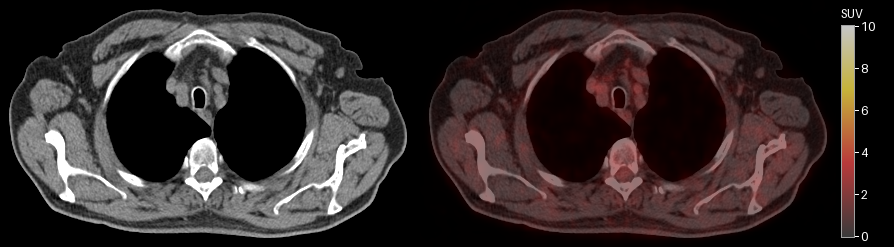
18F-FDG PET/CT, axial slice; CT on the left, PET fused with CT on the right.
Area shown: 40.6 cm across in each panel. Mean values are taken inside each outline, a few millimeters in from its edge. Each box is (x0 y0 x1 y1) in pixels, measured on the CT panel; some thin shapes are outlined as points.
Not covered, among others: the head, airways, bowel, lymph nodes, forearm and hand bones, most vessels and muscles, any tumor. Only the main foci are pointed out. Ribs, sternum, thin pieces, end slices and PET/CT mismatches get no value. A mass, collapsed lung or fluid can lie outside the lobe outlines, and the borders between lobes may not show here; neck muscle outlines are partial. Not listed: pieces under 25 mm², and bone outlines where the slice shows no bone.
The slice passes through the chest.
Upper lobe of the left lung, (214 50 303 177), mean SUV 0.3. Upper lobe of the right lung, (109 56 210 180), mean SUV 0.4. Left lobe of the thyroid at (204 79 208 87). Left paraspinal muscles, (211 187 240 209), mean SUV 0.9. Right paraspinal muscles (167 187 202 209): mean SUV 0.9. Left scapula, outline 361,135 365,146 343,161 342,178 334,196 339,210 328,213 333,192 327,186 317,188 312,185 280,204 308,184 328,179 334,172 339,146, mean SUV 1.2. Right scapula, outline 52,129 61,135 65,158 70,165 100,176 126,197 93,175 76,174 67,181 74,201 63,199 61,194 65,185 57,168 57,151 45,139 46,133, mean SUV 1.0. The sternum is at (173 29 228 56). Vertebrae (parts of two levels) (194 138 213 146) and (191 142 217 175) and (184 178 220 198): mean SUV 1.5. Right ribs: (104 55 136 103) and (184 159 187 167) and (120 172 143 186). Left ribs at outline 252,39 279,54 295,76 296,83 290,79 273,57 249,44 and (286 132 311 172) and (239 186 249 191).